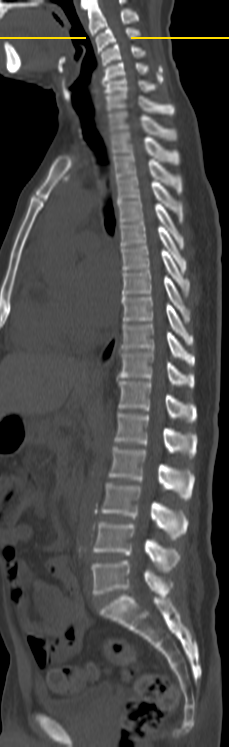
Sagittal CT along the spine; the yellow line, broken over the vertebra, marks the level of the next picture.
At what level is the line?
The slice is at C3.
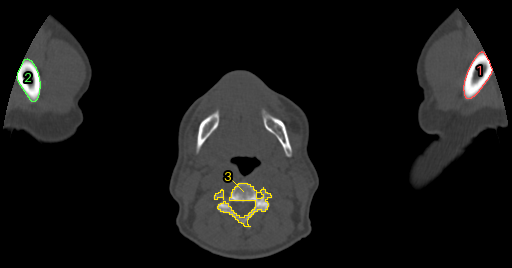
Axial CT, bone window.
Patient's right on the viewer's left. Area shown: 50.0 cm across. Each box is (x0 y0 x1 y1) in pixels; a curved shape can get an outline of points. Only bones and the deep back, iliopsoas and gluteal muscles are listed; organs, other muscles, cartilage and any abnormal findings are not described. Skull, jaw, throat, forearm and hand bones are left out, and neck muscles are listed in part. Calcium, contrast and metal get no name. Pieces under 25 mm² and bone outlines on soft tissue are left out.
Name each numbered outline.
1: left humerus
2: right humerus
3: C3 vertebra